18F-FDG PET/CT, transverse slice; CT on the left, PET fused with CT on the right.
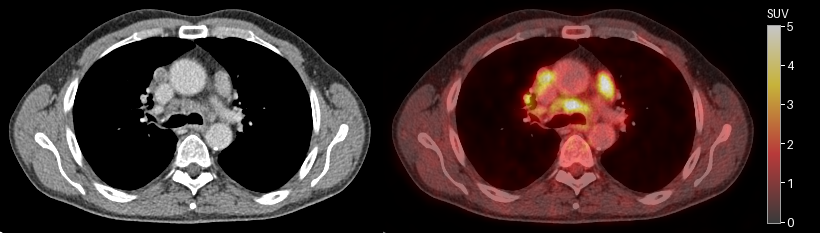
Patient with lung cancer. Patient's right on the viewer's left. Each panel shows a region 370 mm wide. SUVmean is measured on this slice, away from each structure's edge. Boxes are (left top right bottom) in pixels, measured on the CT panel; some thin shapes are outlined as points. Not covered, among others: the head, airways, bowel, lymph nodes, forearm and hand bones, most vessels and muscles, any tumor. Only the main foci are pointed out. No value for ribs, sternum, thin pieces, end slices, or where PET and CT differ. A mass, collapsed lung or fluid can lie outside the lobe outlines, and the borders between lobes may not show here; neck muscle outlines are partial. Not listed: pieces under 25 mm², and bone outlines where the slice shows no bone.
Chest.
[{"structure": "left lower lobe", "location": "(219 147 303 191)", "uptake": "SUVmean about 0.4"}, {"structure": "right lower lobe", "location": "outline 173,135 175,149 169,162 138,188 117,188 96,172 138,163", "uptake": "SUVmean about 0.5"}, {"structure": "left upper lobe", "location": "(197 38 312 155)", "uptake": "SUVmean about 0.4"}, {"structure": "right upper lobe", "location": "(74 38 193 169)", "uptake": "SUVmean about 0.3"}, {"structure": "aorta", "location": "(170 59 206 94) and (205 123 232 149)", "uptake": "SUVmean about 1.4"}, {"structure": "pulmonary artery", "location": "(214 101 230 118)"}, {"structure": "left deep back muscles", "location": "(199 184 233 208)", "uptake": "SUVmean about 0.7"}, {"structure": "right deep back muscles", "location": "(154 186 189 208)", "uptake": "SUVmean about 0.8"}, {"structure": "left scapula", "location": "outline 343,124 347,126 346,135 333,145 329,154 327,170 312,184 312,181 323,171 327,149"}, {"structure": "right scapula", "location": "outline 37,133 42,133 51,142 58,153 64,173 70,180 80,185 83,191 61,173 54,153 36,141 35,135"}, {"structure": "sternum", "location": "(179 25 206 37)"}, {"structure": "vertebrae (parts of two levels)", "location": "(177 135 210 167) and (175 171 185 176) and (172 174 213 193)", "uptake": "SUVmean about 1.8"}, {"structure": "right ribs", "location": "(100 33 138 57) and (65 79 76 111) and (68 132 81 166) and (168 164 175 176) and (97 184 135 202)"}, {"structure": "left ribs", "location": "(248 33 279 54) and (311 92 319 131) and (300 149 315 179) and (256 192 287 203)"}]
Focal uptake in the chest, near the midline, next to the aorta, at (176 98 205 112): peak over SUV 5, where the scale ends. A focus of increased uptake lies in the chest, left of the midline, next to the left upper lobe, at (215 74 230 97); peak over SUV 5, where the scale ends. Focal uptake in the chest, right of the midline, next to the right upper lobe and the aorta, at (154 71 168 91): peak SUV 4.9 in this picture. There is a focus of increased uptake in the chest, right of the midline (peak SUV 3.8 in this picture), at (143 95 148 104).